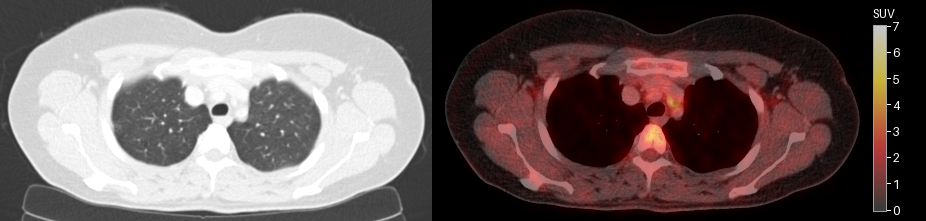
PET/CT with FDG, axial slice (lung window); left: CT; right: fused PET/CT.
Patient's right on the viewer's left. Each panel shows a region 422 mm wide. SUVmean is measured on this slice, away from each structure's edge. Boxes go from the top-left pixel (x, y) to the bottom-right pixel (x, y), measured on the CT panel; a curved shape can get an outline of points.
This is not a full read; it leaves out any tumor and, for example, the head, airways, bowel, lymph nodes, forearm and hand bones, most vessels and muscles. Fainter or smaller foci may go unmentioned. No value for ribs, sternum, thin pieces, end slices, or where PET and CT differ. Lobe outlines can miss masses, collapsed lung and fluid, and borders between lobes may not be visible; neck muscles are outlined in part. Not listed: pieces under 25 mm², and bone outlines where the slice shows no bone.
Chest.
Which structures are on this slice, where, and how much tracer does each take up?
The upper lobe of the left lung is at (227, 78) to (319, 171), mean SUV 0.5. The upper lobe of the right lung is at (111, 77) to (212, 165), mean SUV 0.5. Left paraspinal muscles, (217, 169) to (247, 193), mean SUV 1.0. Right paraspinal muscles (177, 166) to (209, 190): mean SUV 0.9. The left scapula is at outline (357, 132) (367, 133) (367, 139) (357, 142) (349, 156) (320, 181) (319, 190) (295, 196) (297, 188) (311, 185) (347, 155). The right scapula is at outline (71, 123) (78, 126) (82, 147) (90, 161) (109, 177) (131, 182) (137, 189) (135, 193) (118, 183) (107, 182) (101, 189) (96, 189) (85, 182) (92, 175) (92, 169) (76, 138) (62, 128) (63, 124), mean SUV 1.5. Sternum at (190, 58) to (251, 76). The vertebra is at (202, 124) to (229, 153) and (197, 158) to (233, 182), mean SUV 3.4. Right ribs at (108, 78) to (121, 99) and (103, 123) to (122, 159). Left ribs at (314, 90) to (326, 111) and (291, 146) to (323, 174).